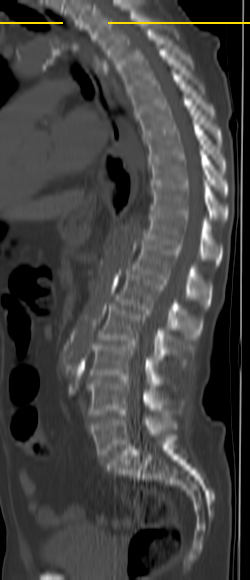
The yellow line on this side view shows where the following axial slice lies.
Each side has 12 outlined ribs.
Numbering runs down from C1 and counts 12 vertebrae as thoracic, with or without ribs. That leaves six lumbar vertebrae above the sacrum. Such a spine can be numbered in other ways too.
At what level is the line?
Level: T3.
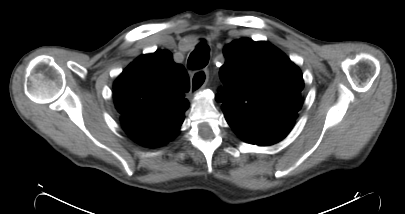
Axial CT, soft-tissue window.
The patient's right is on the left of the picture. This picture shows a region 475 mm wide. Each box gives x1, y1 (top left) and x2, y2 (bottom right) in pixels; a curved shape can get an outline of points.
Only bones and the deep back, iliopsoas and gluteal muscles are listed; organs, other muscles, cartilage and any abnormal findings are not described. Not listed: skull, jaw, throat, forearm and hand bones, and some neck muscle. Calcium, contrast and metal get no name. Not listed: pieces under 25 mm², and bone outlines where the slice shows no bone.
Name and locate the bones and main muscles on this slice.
The part of T2 is at x1=201 y1=90 x2=211 y2=94. The T3 vertebra is at x1=190 y1=95 x2=218 y2=119. The part of T4 is at outline 201,118 216,120 219,130 220,142 211,153 210,170 204,153 186,136 192,128 192,122. Part of T5: x1=226 y1=148 x2=238 y2=156. The left rib 1 is at x1=252 y1=34 x2=265 y2=40. The left rib 2 is at x1=290 y1=55 x2=302 y2=65. Left rib 3 at x1=303 y1=71 x2=311 y2=83. The left rib 4 is at x1=305 y1=90 x2=314 y2=107 and x1=219 y1=115 x2=225 y2=125. Left rib 5: outline 302,119 304,123 298,134 276,152 242,152 238,149 240,144 259,147 275,145 284,140. The right rib 1 is at x1=143 y1=46 x2=155 y2=53. The right rib 2 is at x1=110 y1=68 x2=120 y2=77. The right rib 3 is at x1=103 y1=87 x2=110 y2=99. Right rib 4 at x1=105 y1=114 x2=120 y2=136 and x1=183 y1=118 x2=190 y2=127. Left clavicle at x1=229 y1=16 x2=263 y2=27. Right clavicle at x1=126 y1=24 x2=165 y2=41. Left humerus: x1=342 y1=53 x2=379 y2=92. Right humerus at x1=24 y1=56 x2=65 y2=103. Left scapula at outline 340,85 353,95 342,117 325,130 316,147 298,164 297,169 277,176 277,171 289,168 317,142 330,108 338,101. Right scapula: outline 66,86 81,101 86,128 95,139 126,162 130,174 113,153 95,143 63,110 50,107 and x1=68 y1=62 x2=84 y2=76. Left paraspinal muscles at x1=214 y1=146 x2=241 y2=170. Right paraspinal muscles at x1=172 y1=144 x2=204 y2=168.